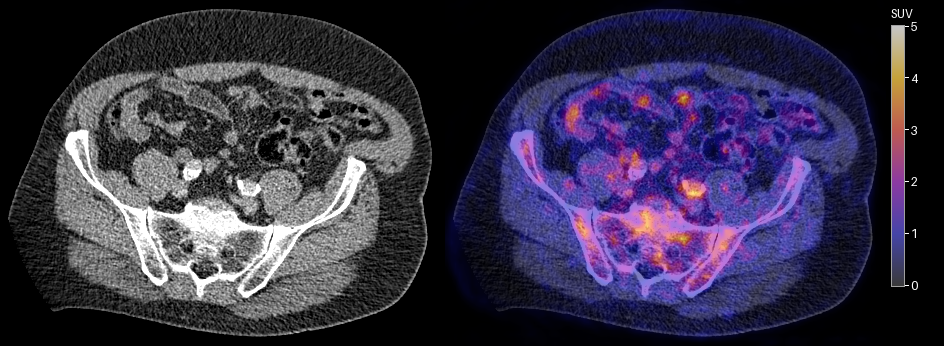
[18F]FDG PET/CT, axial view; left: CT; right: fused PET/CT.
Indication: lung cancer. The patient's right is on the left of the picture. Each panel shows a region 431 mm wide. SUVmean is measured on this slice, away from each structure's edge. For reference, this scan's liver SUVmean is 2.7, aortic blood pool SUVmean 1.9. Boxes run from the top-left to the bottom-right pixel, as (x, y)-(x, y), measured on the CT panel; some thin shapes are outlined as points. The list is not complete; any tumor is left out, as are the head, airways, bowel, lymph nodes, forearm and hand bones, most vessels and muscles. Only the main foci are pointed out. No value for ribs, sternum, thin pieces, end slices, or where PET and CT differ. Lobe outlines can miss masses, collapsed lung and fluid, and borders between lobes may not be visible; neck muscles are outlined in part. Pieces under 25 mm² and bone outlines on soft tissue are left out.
Pelvis.
The left iliac artery is at (238, 179)-(259, 195). Right iliac artery, (183, 159)-(200, 180), SUVmean 2.1, below the liver. Left iliac vein, (235, 196)-(259, 212), SUVmean 1.6, below the liver. Right iliac vein (172, 179)-(187, 198): SUVmean 1.9, below the liver. Left deep back muscles, (208, 282)-(234, 303), SUVmean 1.2. Right deep back muscles (167, 273)-(194, 298): SUVmean 0.9. Left gluteus maximus (249, 264)-(353, 315): SUVmean 0.6. Right gluteus maximus, (66, 241)-(146, 295), SUVmean 0.5. Left gluteus medius, outline (365, 185) (374, 190) (377, 201) (376, 224) (370, 240) (360, 248) (320, 261) (310, 268) (288, 274) (280, 272) (283, 262) (304, 238) (349, 215), SUVmean 0.9. The right gluteus medius is at (55, 161)-(134, 254), SUVmean 0.8. The right gluteus minimus is at (77, 173)-(88, 189). The left iliopsoas is at (261, 159)-(347, 223), SUVmean 1.1. Right iliopsoas, (91, 150)-(176, 204), SUVmean 1.4. The left ilium is at outline (349, 156) (364, 162) (365, 168) (347, 206) (333, 217) (304, 229) (265, 285) (244, 297) (238, 287) (268, 251) (274, 234) (272, 229) (275, 225) (300, 224) (327, 209) (345, 183), SUVmean 2.0. Right ilium, outline (84, 129) (88, 132) (86, 141) (91, 166) (100, 183) (126, 204) (146, 210) (146, 231) (156, 247) (166, 276) (160, 285) (141, 269) (140, 253) (121, 210) (87, 181) (67, 151) (67, 135), SUVmean 2.0. Sacrum (147, 204)-(271, 295): SUVmean 2.1.